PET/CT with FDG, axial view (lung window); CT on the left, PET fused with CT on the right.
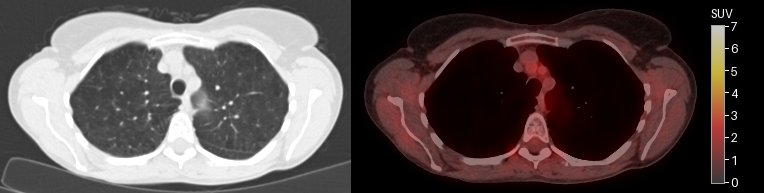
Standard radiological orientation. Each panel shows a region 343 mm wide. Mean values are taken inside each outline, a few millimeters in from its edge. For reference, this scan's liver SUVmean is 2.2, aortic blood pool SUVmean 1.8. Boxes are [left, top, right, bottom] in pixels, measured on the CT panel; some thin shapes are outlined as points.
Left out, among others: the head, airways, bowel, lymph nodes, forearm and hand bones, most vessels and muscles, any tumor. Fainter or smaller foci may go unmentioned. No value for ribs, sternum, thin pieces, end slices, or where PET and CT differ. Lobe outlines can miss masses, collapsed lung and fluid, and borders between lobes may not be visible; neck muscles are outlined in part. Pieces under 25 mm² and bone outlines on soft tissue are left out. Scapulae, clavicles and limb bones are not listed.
The slice passes through the chest.
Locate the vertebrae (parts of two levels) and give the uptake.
At [168, 114, 193, 142] and [186, 148, 193, 153] and [163, 149, 196, 167]; mean SUV 1.3.
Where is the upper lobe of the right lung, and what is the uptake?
At [70, 43, 179, 156]; mean SUV 0.3, well below the liver.
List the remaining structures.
Right paraspinal muscles: [148, 157, 176, 174]; mean SUV 1.2
Upper lobe of the left lung: [184, 41, 288, 153]; mean SUV 0.3, well below the liver
Left ribs: [249, 40, 274, 65] and [288, 84, 293, 94] and [290, 101, 295, 113] and [282, 121, 289, 131] and outline 195,143 214,156 234,161 249,160 270,143 273,145 263,157 252,164 222,165 213,163 197,150
Lower lobe of the left lung: [202, 145, 253, 159]
Left paraspinal muscles: [185, 158, 212, 174]; mean SUV 1.1
Sternum: [152, 33, 203, 45]
Right ribs: [80, 51, 102, 77] and [65, 94, 69, 107] and [67, 114, 72, 127] and [76, 134, 87, 148] and [108, 144, 165, 164]